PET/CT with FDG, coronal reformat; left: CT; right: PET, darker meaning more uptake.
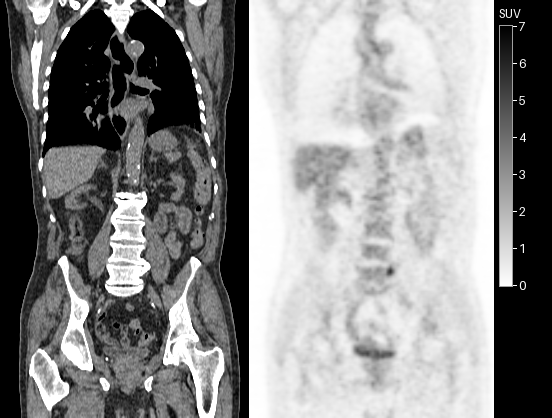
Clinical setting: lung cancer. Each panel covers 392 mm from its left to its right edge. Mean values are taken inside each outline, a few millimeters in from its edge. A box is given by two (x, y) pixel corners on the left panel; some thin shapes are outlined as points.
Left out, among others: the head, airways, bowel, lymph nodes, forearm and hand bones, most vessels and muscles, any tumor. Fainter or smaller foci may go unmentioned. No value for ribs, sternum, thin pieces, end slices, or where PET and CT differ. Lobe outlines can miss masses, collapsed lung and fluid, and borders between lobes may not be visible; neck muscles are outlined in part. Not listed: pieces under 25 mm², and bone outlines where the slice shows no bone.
The plane lies in the middle of the trunk.
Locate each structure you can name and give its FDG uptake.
| Structure | Location | Uptake |
|---|---|---|
| left adrenal gland | (149, 152)-(155, 162) | - |
| right adrenal gland | (98, 159)-(107, 168) | - |
| urinary bladder | (113, 347)-(148, 359) | peak SUV 5.1 in this picture |
| left kidney | (170, 172)-(184, 200) | SUVmean 1.6 |
| right kidney | (64, 184)-(92, 209) | SUVmean 2.4 |
| liver | (43, 146)-(103, 198) | SUVmean 2.6 |
| left lower lobe | (148, 109)-(198, 132) | SUVmean 0.3 |
| right lower lobe | (43, 96)-(119, 153) | SUVmean 0.5 |
| right middle lobe | (46, 105)-(79, 126) | - |
| left upper lobe | (127, 9)-(198, 117) | SUVmean 0.5 |
| right upper lobe | (48, 11)-(112, 110) | SUVmean 0.4 |
| pancreas | (166, 152)-(180, 160) | SUVmean 2.0 |
| stomach | (148, 129)-(176, 151) | SUVmean 2.4 |
| left atrium | (121, 103)-(132, 115) | - |
| aorta | (125, 118)-(143, 183) and (127, 41)-(143, 57) | SUVmean 2.1 |
| left iliac vein | (148, 287)-(160, 306) | - |
| pulmonary artery | (137, 77)-(152, 87) | SUVmean 2.1 |
| left gluteus medius | (195, 268)-(224, 340) | SUVmean 1.0 |
| right gluteus medius | (27, 266)-(61, 351) | SUVmean 0.9 |
| left gluteus minimus | outline (188, 296) (193, 296) (196, 302) (199, 320) (206, 330) (211, 341) (210, 344) (203, 342) (193, 325) (186, 305) | SUVmean 0.8 |
| right gluteus minimus | outline (64, 300) (68, 302) (69, 312) (61, 340) (56, 346) (43, 350) (43, 347) (50, 342) (59, 325) | SUVmean 0.9 |
| left iliopsoas | outline (148, 223) (152, 223) (152, 228) (166, 253) (167, 271) (163, 281) (164, 284) (171, 285) (179, 270) (184, 266) (187, 268) (187, 278) (176, 301) (171, 306) (165, 305) (162, 297) (163, 285) (152, 275) (151, 264) (146, 256) (147, 238) (145, 229) | SUVmean 0.8 |
| right psoas | (87, 214)-(110, 275) | SUVmean 0.9 |
| right iliacus | (69, 266)-(88, 297) | SUVmean 0.9 |
| left ilium and acetabulum | outline (191, 257) (195, 257) (199, 261) (199, 265) (185, 292) (185, 305) (187, 306) (187, 314) (190, 317) (190, 325) (197, 336) (197, 340) (195, 342) (182, 342) (175, 346) (173, 355) (177, 363) (164, 365) (163, 356) (170, 331) (170, 307) (180, 297) (186, 286) (186, 281) (191, 275) | SUVmean 1.4 |
| left inferior pubic (ischiopubic) ramus | (144, 377)-(152, 391) | - |
| right ilium and acetabulum | (57, 255)-(91, 370) | SUVmean 1.2 |
| right inferior pubic (ischiopubic) ramus | (100, 377)-(108, 389) | - |
| sacrum | (107, 285)-(140, 295) | SUVmean 2.1 |
| left clavicle | (157, 0)-(164, 6) | - |
| right clavicle | (70, 0)-(78, 8) | - |
| left femur | (172, 337)-(223, 417) | SUVmean 0.9 |
| right femur | (29, 349)-(67, 411) | SUVmean 0.9 |
| left humerus | (188, 0)-(205, 5) | - |
| right humerus | (26, 0)-(52, 12) | SUVmean 0.5 |
| right scapula | (31, 41)-(41, 108) and (32, 11)-(48, 23) and (58, 0)-(64, 5) | SUVmean 1.2 |
| vertebrae (parts of 8 levels) | (101, 0)-(135, 8) and (111, 9)-(128, 25) and (116, 26)-(124, 31) and (124, 193)-(133, 198) and (114, 201)-(143, 218) and (112, 219)-(143, 241) and (109, 244)-(141, 263) and (107, 264)-(143, 284) | SUVmean 2.3 away from the focus |
| right ribs | (80, 0)-(94, 14) and (104, 9)-(108, 16) and (62, 28)-(69, 38) and (51, 52)-(55, 61) and (45, 67)-(49, 76) and (43, 82)-(48, 91) and (43, 97)-(47, 106) and (43, 112)-(47, 123) and (42, 131)-(44, 143) and (39, 157)-(42, 170) and (43, 187)-(44, 196) and (50, 214)-(54, 220) | - |
| left ribs | (142, 0)-(162, 18) and (131, 9)-(132, 14) and (175, 30)-(183, 40) and (186, 52)-(190, 59) and (192, 69)-(196, 78) and (196, 84)-(199, 93) and (199, 101)-(204, 110) and (200, 114)-(204, 123) and (205, 133)-(209, 145) and (211, 157)-(215, 168) and (214, 184)-(217, 192) and (209, 214)-(213, 218) | - |
On PET there is increased uptake at (107, 349)-(121, 355) and (124, 351)-(142, 357), in or next to the urinary bladder (highest among them: peak SUV 5.1 in this picture).
A focus of increased uptake lies in the spine, at (138, 268)-(143, 275); peak SUV 5.6 in this picture.